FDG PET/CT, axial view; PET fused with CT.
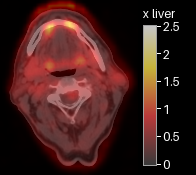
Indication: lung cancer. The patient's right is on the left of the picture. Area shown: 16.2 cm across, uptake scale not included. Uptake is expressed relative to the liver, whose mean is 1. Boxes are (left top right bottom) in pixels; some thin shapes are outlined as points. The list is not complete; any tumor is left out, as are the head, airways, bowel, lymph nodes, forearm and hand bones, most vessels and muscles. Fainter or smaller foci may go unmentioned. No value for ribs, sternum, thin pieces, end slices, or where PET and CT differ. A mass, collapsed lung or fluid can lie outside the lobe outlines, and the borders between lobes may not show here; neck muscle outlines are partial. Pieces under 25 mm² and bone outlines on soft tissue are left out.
Level of the upper cervical spine.
Anatomy and uptake:
- Cervical vertebrae (parts of two levels): (48 78 90 102) and outline 80,95 88,97 80,104 74,116 74,122 71,123 70,119 53,102 58,101 63,105 70,106 78,100